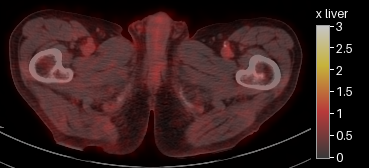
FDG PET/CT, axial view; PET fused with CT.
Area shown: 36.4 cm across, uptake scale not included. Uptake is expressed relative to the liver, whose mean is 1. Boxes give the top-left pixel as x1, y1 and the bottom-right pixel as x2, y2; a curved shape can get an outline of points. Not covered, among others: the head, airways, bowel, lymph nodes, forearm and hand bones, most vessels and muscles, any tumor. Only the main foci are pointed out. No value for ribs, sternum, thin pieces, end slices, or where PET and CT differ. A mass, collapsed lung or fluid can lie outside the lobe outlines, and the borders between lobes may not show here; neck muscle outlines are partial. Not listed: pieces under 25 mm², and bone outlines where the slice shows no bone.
Upper thighs.
Anatomy and uptake:
- Left gluteus maximus: x1=187 y1=96 x2=266 y2=144; mean uptake 0.3 times the liver's
- Right gluteus maximus: x1=34 y1=88 x2=115 y2=139; mean uptake 0.4 times the liver's
- Left inferior pubic (ischiopubic) ramus and ischium: x1=183 y1=98 x2=190 y2=106
- Left femur: x1=236 y1=55 x2=280 y2=90; mean uptake 0.3 times the liver's
- Right femur: x1=29 y1=48 x2=72 y2=83; mean uptake 0.4 times the liver's